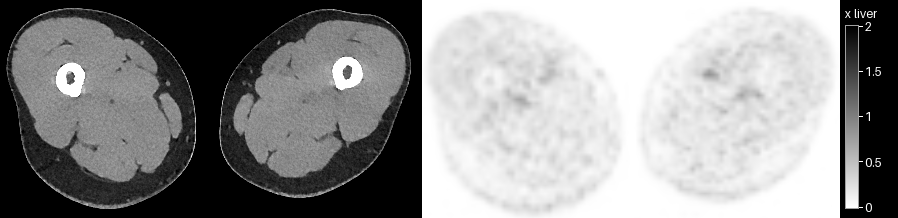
FDG PET/CT, transverse slice; left: CT; right: PET, darker meaning more uptake.
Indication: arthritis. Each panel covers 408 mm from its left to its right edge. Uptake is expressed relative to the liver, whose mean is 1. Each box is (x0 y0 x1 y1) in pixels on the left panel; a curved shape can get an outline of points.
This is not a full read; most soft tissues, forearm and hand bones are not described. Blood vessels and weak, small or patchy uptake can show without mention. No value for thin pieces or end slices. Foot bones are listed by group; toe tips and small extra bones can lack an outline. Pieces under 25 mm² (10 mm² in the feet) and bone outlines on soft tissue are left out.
Thighs.
The left femur is at (332 55 363 89), mean uptake 0.1 times the liver's. Right femur (55 61 85 96): mean uptake 0.1 times the liver's.